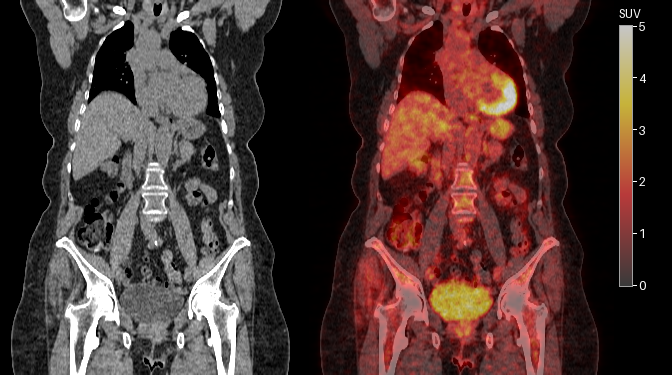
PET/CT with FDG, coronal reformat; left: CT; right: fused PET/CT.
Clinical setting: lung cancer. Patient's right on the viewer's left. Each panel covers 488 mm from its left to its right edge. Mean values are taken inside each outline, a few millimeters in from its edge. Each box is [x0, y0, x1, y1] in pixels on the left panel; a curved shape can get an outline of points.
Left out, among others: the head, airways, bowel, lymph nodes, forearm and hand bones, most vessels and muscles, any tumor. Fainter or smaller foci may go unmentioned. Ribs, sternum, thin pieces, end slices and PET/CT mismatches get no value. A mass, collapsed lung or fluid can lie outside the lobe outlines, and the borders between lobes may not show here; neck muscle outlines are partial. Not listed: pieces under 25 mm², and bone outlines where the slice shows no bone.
The plane lies in the middle of the trunk.
Left adrenal: [173, 141, 178, 156]. The bladder is at [120, 285, 183, 321], SUV up to 4.3 here. Liver, [72, 94, 142, 179] and [149, 124, 153, 128], mean SUV 2.2. The lower lobe of the right lung is at [132, 97, 134, 104] and [88, 96, 91, 100]. The middle lobe of the right lung is at [90, 71, 133, 98], mean SUV 0.8. Upper lobe of the left lung, outline 178,30 189,32 195,36 211,64 214,89 216,90 216,106 219,115 207,113 209,94 208,84 205,79 186,63 179,61 170,50 170,45 168,44 170,36 172,32 177,32, mean SUV 0.6. Upper lobe of the right lung [93, 22, 132, 74]: mean SUV 0.6. The pancreas is at [179, 141, 194, 160], mean SUV 1.6. Stomach with its contents [175, 118, 205, 140]: mean SUV 2.6. The left lobe of the thyroid is at [156, 2, 167, 20]. Right lobe of the thyroid [142, 0, 155, 18]: mean SUV 2.0. The heart muscle is at outline 184,75 194,75 203,82 206,102 203,110 195,115 175,115 167,110 167,107 169,107 176,111 192,111 199,104 198,84 192,80 180,80, mean SUV 4.5. Left atrium at [152, 79, 177, 102]. The right atrium is at [135, 79, 155, 108], mean SUV 1.3. Left ventricle, [168, 81, 198, 110], mean SUV 2.6. The aorta is at [154, 126, 171, 166] and [140, 34, 158, 70], mean SUV 1.6. Left common iliac artery at [156, 236, 162, 245]. Left iliac artery at [184, 266, 188, 271]. The right iliac artery is at [148, 240, 155, 246] and [117, 266, 122, 271]. Left iliac vein at [184, 272, 191, 280]. The right iliac vein is at [115, 272, 122, 282]. IVC [133, 107, 157, 175] and [140, 216, 153, 230]: mean SUV 1.6. Portal or splenic vein: [123, 137, 129, 140]. Pulmonary artery [156, 51, 175, 66]: mean SUV 1.6. Left gluteus medius, [234, 251, 251, 295], mean SUV 0.9. Right gluteus medius [46, 257, 69, 306]: mean SUV 1.4. Left gluteus minimus, [223, 257, 236, 299], mean SUV 0.7. Right gluteus minimus, [65, 253, 83, 299], mean SUV 1.0. Left iliopsoas muscle outline 170,193 172,193 174,200 186,217 198,261 203,257 216,257 230,246 227,254 198,278 194,278 191,275 177,243 170,215 170,204 168,203 168,195: mean SUV 0.8. Right iliopsoas muscle outline 133,193 137,193 137,209 129,245 125,258 122,259 113,275 109,278 88,263 81,256 79,249 97,255 105,261 109,260 112,238 117,223: mean SUV 0.8. Left iliac bone and acetabulum outline 240,236 249,243 238,248 228,259 217,285 219,295 201,293 195,298 193,304 195,312 189,318 188,300 196,281 210,272 228,254 234,240: mean SUV 1.5. Left ischium: [176, 332, 183, 348]. Right iliac bone and acetabulum outline 62,236 71,240 80,256 88,264 103,276 108,277 114,292 118,323 107,318 107,313 110,310 109,302 103,295 88,295 87,281 79,264 66,248 56,245 56,242: mean SUV 1.6. Right ischium: [123, 332, 130, 348]. The left clavicle is at [177, 11, 187, 21]. The right clavicle is at [113, 6, 124, 14]. Left femur [192, 292, 237, 374]: mean SUV 1.2. The right femur is at [65, 292, 112, 374], mean SUV 1.1. The right humerus is at [62, 0, 86, 21], mean SUV 0.8. Vertebrae (parts of four levels) [151, 163, 156, 164] and [142, 169, 166, 188] and [142, 193, 166, 213] and [154, 217, 156, 220]: mean SUV 2.3. Right ribs: [113, 22, 123, 31] and [99, 37, 105, 44] and [91, 56, 94, 65] and [88, 75, 92, 81] and [85, 92, 87, 98] and [79, 105, 84, 113] and [74, 120, 78, 130] and [71, 144, 73, 149] and [67, 163, 69, 171] and [68, 193, 71, 198]. The left ribs are at [182, 26, 192, 31] and [199, 39, 203, 48] and [210, 58, 214, 65] and [213, 75, 217, 83] and [217, 90, 220, 98] and [218, 105, 223, 115] and [222, 120, 226, 132] and [227, 144, 230, 153] and [229, 167, 233, 177].
Increased uptake in or close to the bladder lies at [134, 309, 137, 314], [148, 307, 152, 316] and [156, 304, 164, 310]; highest among them: SUV up to 4.3 here.